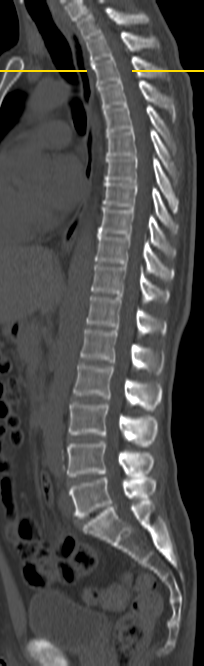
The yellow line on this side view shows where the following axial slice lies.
Level: T3.
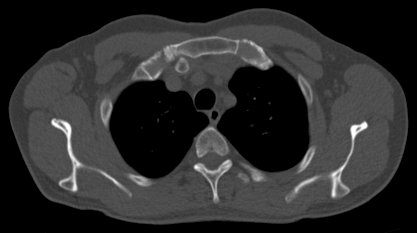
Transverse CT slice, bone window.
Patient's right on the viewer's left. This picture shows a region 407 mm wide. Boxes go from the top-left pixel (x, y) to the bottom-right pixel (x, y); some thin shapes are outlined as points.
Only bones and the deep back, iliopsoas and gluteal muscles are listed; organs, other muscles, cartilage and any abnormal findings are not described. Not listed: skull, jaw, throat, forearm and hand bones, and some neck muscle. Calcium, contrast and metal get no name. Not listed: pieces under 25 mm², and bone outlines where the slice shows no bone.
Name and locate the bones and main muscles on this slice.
Structures:
T3 vertebra: (196, 126) to (227, 157) and outline (197, 163) (201, 163) (206, 169) (216, 169) (222, 163) (223, 165) (232, 163) (216, 182) (218, 201) (214, 202) (210, 182) (194, 168)
Part of T4: (239, 174) to (247, 181)
Left 1st rib: (246, 41) to (272, 68)
Left 2nd rib: (299, 75) to (312, 105)
Left 3rd rib: (296, 146) to (313, 173)
Left 4th rib: (243, 164) to (266, 181)
Right 1st rib: (131, 52) to (161, 80)
Right 2nd rib: (100, 100) to (112, 127)
Right 3rd rib: (129, 174) to (152, 185)
Sternum: (175, 36) to (236, 58)
Right clavicle: (174, 56) to (189, 72)
Left scapula: outline (362, 121) (367, 123) (367, 127) (355, 137) (352, 153) (341, 175) (349, 191) (332, 197) (329, 182) (320, 179) (287, 200) (300, 182) (329, 172) (344, 161) (351, 144) (350, 127)
Right scapula: outline (53, 118) (64, 119) (70, 124) (72, 147) (78, 159) (102, 170) (122, 188) (103, 174) (82, 168) (76, 175) (76, 191) (59, 184) (70, 173) (71, 165) (65, 135) (51, 124)
Left deep back muscles: (220, 174) to (250, 201)
Right deep back muscles: (174, 174) to (209, 202)